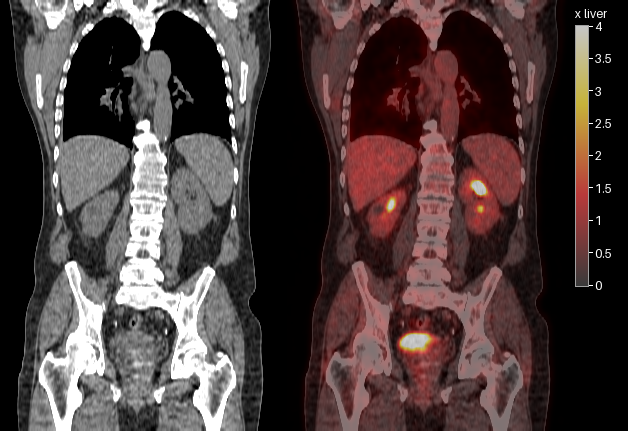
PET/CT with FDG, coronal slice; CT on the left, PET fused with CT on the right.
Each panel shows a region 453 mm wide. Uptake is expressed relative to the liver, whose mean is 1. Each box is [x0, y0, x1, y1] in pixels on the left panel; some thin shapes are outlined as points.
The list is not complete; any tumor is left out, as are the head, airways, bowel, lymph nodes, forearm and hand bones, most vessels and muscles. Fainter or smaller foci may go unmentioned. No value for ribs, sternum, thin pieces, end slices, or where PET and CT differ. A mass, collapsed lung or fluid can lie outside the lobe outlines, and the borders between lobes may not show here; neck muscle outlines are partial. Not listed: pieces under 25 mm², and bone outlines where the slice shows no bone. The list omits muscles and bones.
The plane lies in the back part of the trunk.
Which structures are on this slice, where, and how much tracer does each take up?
[{"structure": "bladder", "location": "[110, 334, 132, 352]", "uptake": "peak above the display maximum of 4 x liver"}, {"structure": "left kidney", "location": "[171, 169, 212, 233]", "uptake": "about 1.6 x liver"}, {"structure": "right kidney", "location": "[80, 191, 119, 236]", "uptake": "about 1.4 x liver"}, {"structure": "liver", "location": "[59, 134, 128, 211]", "uptake": "mean uptake on this slice 1.0 times the whole liver's mean"}, {"structure": "lower lobe of the left lung", "location": "[171, 69, 230, 140]", "uptake": "about 0.3 x liver"}, {"structure": "lower lobe of the right lung", "location": "[63, 78, 133, 146]", "uptake": "about 0.4 x liver"}, {"structure": "upper lobe of the left lung", "location": "[150, 12, 222, 71]", "uptake": "about 0.2 x liver"}, {"structure": "upper lobe of the right lung", "location": "[64, 16, 139, 102]", "uptake": "about 0.3 x liver"}, {"structure": "spleen", "location": "[175, 134, 232, 205]", "uptake": "about 0.8 x liver"}, {"structure": "aorta", "location": "[147, 50, 172, 140]", "uptake": "about 0.7 x liver"}]
Increased uptake in or close to the bladder lies at [112, 334, 144, 352]; peak above the display maximum of 4 x liver. On PET there is increased uptake at [183, 181, 200, 196] and [191, 206, 195, 211], in or next to the left kidney (brightest of these: peak above the display maximum of 4 x liver). On PET there is increased uptake at [99, 197, 108, 211], in or next to the right kidney (peak above the display maximum of 4 x liver).